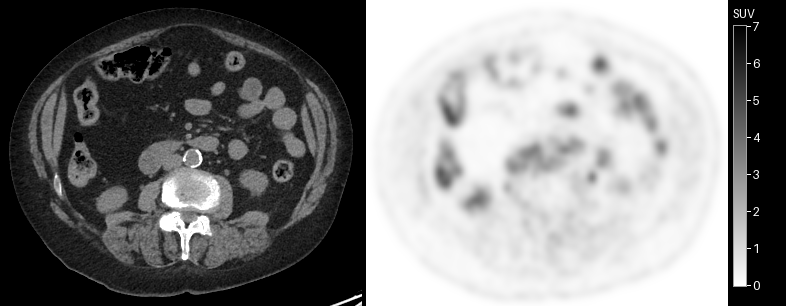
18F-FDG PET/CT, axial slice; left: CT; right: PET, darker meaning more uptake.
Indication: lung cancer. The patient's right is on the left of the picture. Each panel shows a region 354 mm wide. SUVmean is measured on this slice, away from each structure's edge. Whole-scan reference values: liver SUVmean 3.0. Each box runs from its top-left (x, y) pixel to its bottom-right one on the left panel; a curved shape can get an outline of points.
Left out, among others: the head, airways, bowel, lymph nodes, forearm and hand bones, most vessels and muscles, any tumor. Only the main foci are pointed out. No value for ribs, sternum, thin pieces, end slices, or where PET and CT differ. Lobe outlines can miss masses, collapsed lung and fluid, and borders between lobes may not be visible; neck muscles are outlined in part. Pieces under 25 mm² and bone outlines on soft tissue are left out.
The slice passes through the abdomen.
[{"structure": "left kidney", "location": "(239, 170) to (267, 195)"}, {"structure": "right kidney", "location": "(96, 186) to (127, 212)"}, {"structure": "aorta", "location": "(183, 149) to (201, 166)", "uptake": "SUVmean about 2.1, below the liver"}, {"structure": "inferior vena cava", "location": "(162, 153) to (181, 169)", "uptake": "SUVmean about 2.5, below the liver"}, {"structure": "left deep back muscles", "location": "(192, 228) to (264, 266)", "uptake": "SUVmean about 0.8"}, {"structure": "right deep back muscles", "location": "(108, 226) to (176, 265)", "uptake": "SUVmean about 0.7"}, {"structure": "left psoas", "location": "(220, 179) to (231, 215)", "uptake": "SUVmean about 0.9"}, {"structure": "right psoas", "location": "(139, 182) to (158, 211)", "uptake": "SUVmean about 1.1"}, {"structure": "vertebrae (parts of two levels)", "location": "(195, 178) to (218, 209) and (162, 183) to (182, 206) and (160, 213) to (177, 229) and (199, 216) to (210, 235) and outline (177, 217) (186, 229) (191, 223) (199, 221) (203, 230) (190, 236) (185, 259) (182, 258) (179, 233) (168, 229) (171, 220)", "uptake": "SUVmean about 1.2"}, {"structure": "right rib", "location": "(54, 175) to (60, 195)"}]
There is increased uptake outside the named organs at (81, 111) to (87, 120) (peak SUV 4.7 in this picture).